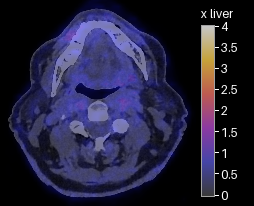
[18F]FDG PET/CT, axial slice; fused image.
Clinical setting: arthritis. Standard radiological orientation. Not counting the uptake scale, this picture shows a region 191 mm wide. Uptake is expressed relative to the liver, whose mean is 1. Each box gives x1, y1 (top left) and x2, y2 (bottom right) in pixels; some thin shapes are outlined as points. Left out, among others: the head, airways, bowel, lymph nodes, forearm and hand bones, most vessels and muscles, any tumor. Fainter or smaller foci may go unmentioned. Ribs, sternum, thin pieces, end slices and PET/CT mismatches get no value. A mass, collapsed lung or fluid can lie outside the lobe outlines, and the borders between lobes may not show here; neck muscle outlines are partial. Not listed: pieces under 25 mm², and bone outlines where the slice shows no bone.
Level of the upper cervical spine.
Structures:
- Cervical vertebrae (parts of two levels): x1=88 y1=102 x2=105 y2=113 and outline 113,112 112,121 124,120 127,130 122,133 114,130 112,137 105,141 105,153 91,154 93,141 85,132 99,138 113,131 113,122 105,122 108,114 and x1=85 y1=114 x2=92 y2=122 and x1=70 y1=122 x2=84 y2=131